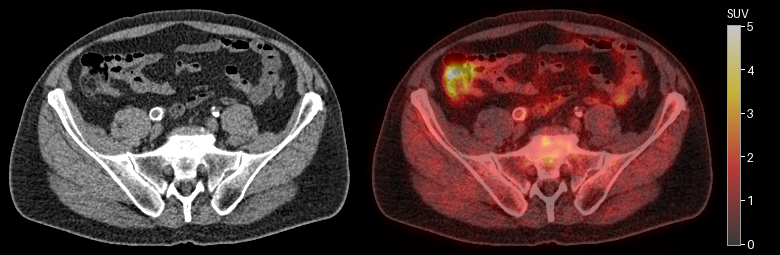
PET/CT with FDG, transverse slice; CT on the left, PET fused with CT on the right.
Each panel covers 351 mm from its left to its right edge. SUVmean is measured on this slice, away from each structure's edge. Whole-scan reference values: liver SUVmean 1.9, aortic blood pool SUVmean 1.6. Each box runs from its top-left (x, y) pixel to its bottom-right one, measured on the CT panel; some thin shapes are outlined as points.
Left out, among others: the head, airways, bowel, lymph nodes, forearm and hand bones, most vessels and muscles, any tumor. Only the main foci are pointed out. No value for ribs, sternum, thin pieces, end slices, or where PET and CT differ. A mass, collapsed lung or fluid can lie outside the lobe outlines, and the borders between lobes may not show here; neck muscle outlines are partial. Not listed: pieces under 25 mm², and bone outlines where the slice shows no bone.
Pelvic level.
Anatomy and uptake:
Left iliac artery: (212, 107) to (220, 115)
Right iliac artery: (149, 107) to (163, 120)
Left iliac vein: (205, 118) to (218, 131)
Right iliac vein: (150, 124) to (161, 137)
Left deep back muscles: (195, 198) to (214, 223); SUVmean 0.9
Right deep back muscles: (161, 198) to (181, 226); SUVmean 0.7
Left gluteus maximus: (233, 186) to (295, 221); SUVmean 1.1
Right gluteus maximus: outline (48, 175) (58, 176) (95, 198) (132, 210) (140, 218) (140, 223) (137, 226) (116, 225) (73, 208) (50, 188); SUVmean 1.0
Left gluteus medius: outline (318, 113) (323, 116) (323, 128) (308, 165) (271, 188) (253, 191) (252, 184) (259, 173) (289, 148); SUVmean 1.2
Right gluteus medius: outline (41, 119) (54, 127) (68, 149) (108, 176) (118, 187) (118, 194) (112, 197) (98, 194) (48, 165) (39, 148) (38, 124); SUVmean 1.2
Right gluteus minimus: outline (52, 112) (86, 155) (75, 151) (62, 138) (53, 123)
Left iliopsoas: (221, 101) to (300, 151); SUVmean 1.0
Right iliopsoas: (72, 107) to (148, 152); SUVmean 0.8
Left ilium: outline (309, 92) (318, 95) (321, 108) (255, 173) (231, 211) (226, 214) (216, 212) (212, 206) (216, 189) (241, 165) (242, 153) (258, 155) (280, 144) (292, 131) (302, 99); SUVmean 1.4
Right ilium: outline (55, 89) (63, 90) (67, 108) (88, 144) (105, 155) (131, 155) (129, 161) (134, 171) (163, 202) (157, 215) (142, 211) (110, 173) (70, 135) (58, 112) (48, 103) (48, 93); SUVmean 1.4
Sacrum: (130, 135) to (240, 220); SUVmean 1.8
There is also increased uptake at (84, 68) to (99, 82) (peak above SUV 5, the top of the scale), outside the named organs.